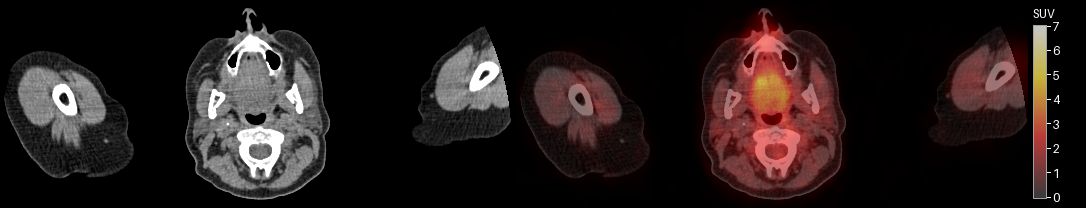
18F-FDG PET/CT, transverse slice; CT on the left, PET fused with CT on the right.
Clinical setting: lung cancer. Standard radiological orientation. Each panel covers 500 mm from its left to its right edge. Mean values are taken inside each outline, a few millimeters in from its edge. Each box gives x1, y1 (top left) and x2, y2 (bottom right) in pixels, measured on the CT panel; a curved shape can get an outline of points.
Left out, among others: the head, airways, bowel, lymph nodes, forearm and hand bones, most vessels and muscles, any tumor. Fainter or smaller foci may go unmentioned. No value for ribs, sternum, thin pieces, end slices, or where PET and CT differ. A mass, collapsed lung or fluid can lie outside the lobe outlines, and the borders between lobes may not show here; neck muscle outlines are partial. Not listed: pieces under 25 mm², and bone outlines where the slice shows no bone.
Level of the upper cervical spine.
Left humerus x1=469 y1=61 x2=498 y2=91: SUVmean 0.8. Right humerus x1=52 y1=84 x2=76 y2=115: SUVmean 0.5. Cervical vertebra, x1=237 y1=127 x2=282 y2=175, SUVmean 2.1.
Focal uptake at the level of the upper neck, near the midline, in front of the spine, at x1=237 y1=70 x2=273 y2=111: peak SUV 4.7 in this picture.